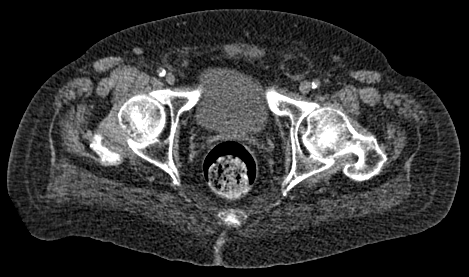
Axial CT, soft-tissue window.
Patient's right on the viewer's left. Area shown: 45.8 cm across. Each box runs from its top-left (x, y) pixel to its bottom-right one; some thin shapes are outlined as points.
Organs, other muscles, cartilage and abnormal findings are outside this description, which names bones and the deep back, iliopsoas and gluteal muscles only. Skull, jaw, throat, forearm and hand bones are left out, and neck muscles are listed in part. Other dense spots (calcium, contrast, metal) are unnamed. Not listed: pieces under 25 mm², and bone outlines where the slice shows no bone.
The slice passes through the pelvis.
Labeled structures:
- Left pelvic bone around the acetabulum: outline (266, 89) (319, 106) (308, 117) (302, 118) (297, 136) (303, 138) (309, 148) (333, 158) (330, 167) (301, 179) (285, 194) (281, 186) (292, 168) (290, 129) (280, 114) (270, 110) (264, 97)
- Right pelvic bone around the acetabulum: outline (158, 89) (175, 92) (202, 89) (196, 104) (183, 111) (177, 120) (171, 146) (176, 182) (163, 168) (135, 153) (129, 145) (130, 138) (145, 137) (157, 125) (160, 109) (147, 95)
- Coccyx or lowest sacrum: (223, 209) to (239, 224)
- Left femur: (302, 107) to (386, 179)
- Right femur: (117, 94) to (164, 141) and (90, 134) to (120, 163)
- Left gluteus maximus: (254, 179) to (405, 234)
- Right gluteus maximus: (52, 168) to (205, 234)
- Right gluteus medius: (61, 123) to (97, 162)
- Left iliopsoas muscle: (337, 88) to (363, 124)
- Right iliopsoas muscle: (110, 66) to (151, 88)